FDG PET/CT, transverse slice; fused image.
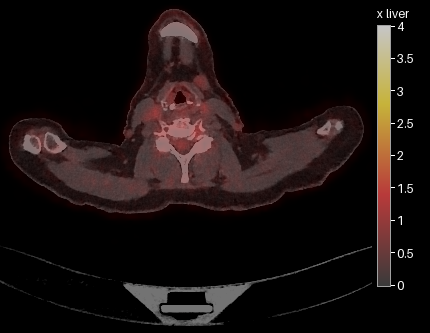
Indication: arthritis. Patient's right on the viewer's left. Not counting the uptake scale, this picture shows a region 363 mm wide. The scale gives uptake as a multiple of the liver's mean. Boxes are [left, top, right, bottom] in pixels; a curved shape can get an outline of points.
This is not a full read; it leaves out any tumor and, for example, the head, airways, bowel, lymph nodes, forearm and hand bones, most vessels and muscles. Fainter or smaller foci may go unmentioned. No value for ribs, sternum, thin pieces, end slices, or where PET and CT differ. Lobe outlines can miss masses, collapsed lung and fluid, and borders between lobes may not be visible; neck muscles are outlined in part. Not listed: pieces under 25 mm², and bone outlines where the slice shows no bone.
Level of the lower cervical spine.
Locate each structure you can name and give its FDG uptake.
| Structure | Location | Uptake |
|---|---|---|
| left paraspinal muscles (part) | [191, 157, 213, 182] | about 0.3 x liver |
| right paraspinal muscles (part) | [154, 158, 177, 182] | about 0.3 x liver |
| left clavicle | [312, 120, 333, 135] | - |
| right clavicle | [43, 134, 69, 151] | about 0.3 x liver |
| left scapula | [335, 120, 345, 131] | - |
| right scapula | [22, 134, 41, 158] | - |
| cervical vertebrae (parts of two levels) | [156, 119, 204, 136] and [185, 132, 194, 139] and outline 206,137 213,139 210,147 195,154 188,162 187,181 182,181 182,166 174,155 168,150 159,150 156,145 157,140 162,139 177,154 187,155 195,143 | - |